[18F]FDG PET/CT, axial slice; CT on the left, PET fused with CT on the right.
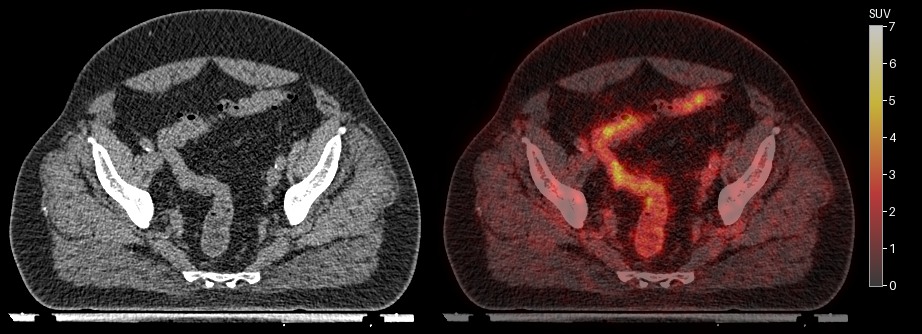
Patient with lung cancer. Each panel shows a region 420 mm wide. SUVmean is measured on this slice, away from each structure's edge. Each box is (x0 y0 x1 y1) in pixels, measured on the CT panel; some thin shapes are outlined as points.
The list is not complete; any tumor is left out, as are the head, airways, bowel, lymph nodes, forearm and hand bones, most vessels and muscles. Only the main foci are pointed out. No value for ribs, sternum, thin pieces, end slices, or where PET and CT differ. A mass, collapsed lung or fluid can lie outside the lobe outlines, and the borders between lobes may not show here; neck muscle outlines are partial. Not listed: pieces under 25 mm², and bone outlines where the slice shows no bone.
Pelvic level.
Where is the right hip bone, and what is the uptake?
Outline 89,137 106,151 121,179 150,196 153,213 148,226 138,226 101,183 94,144; SUVmean about 1.3.
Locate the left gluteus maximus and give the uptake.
At (261 233 379 292); SUVmean about 0.6.
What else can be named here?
Right gluteus medius: (44 151 133 241); SUVmean about 0.8
Left external iliac vein: (266 167 280 187)
Right external iliac artery: (140 137 153 150)
Left iliopsoas: (286 116 339 176); SUVmean about 0.8
Left gluteus medius: (306 142 393 244); SUVmean about 0.8
Right gluteus minimus: outline 77,141 88,148 100,183 122,207 123,215 101,203 90,190 74,150; SUVmean about 0.8
Left external iliac artery: (275 154 285 169)
Right gluteus maximus: (52 234 182 293); SUVmean about 0.6
Left gluteus minimus: outline 352,134 363,139 353,172 330,200 321,201 340,167 344,139; SUVmean about 0.7
Right iliopsoas: (92 127 154 187); SUVmean about 0.8
Left hip bone: outline 343,127 333,178 311,202 302,220 291,223 284,209 286,191 311,173 326,144; SUVmean about 1.3
Sacrum: (183 271 259 287)
Right external iliac vein: (149 150 162 167)